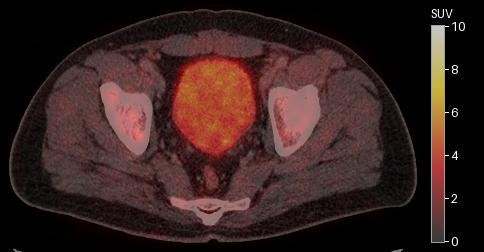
18F-FDG PET/CT, transverse slice; fused image.
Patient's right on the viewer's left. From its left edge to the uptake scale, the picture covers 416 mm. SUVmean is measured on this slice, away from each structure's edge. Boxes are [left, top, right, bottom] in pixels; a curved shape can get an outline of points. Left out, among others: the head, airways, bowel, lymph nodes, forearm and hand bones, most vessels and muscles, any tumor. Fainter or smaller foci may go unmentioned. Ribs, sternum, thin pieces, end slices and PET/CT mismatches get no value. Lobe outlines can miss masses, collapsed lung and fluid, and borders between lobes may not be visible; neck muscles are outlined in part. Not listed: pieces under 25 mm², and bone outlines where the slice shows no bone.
The slice passes through the pelvis.
Urinary bladder, [173, 60, 253, 140], peak SUV 5.5 in this picture. Left external iliac or femoral artery: [275, 57, 286, 68]. Right external iliac or femoral artery: [140, 59, 151, 70]. Left external iliac or femoral vein: [261, 66, 275, 85]. Right external iliac or femoral vein at [150, 69, 165, 93]. Left gluteus maximus [250, 159, 376, 219]: SUVmean 0.6. Right gluteus maximus, outline 50,149 62,152 84,168 105,171 149,186 169,206 168,215 156,215 139,205 59,187 46,164 46,154, SUVmean 0.7. Left gluteus medius [301, 86, 376, 165]: SUVmean 0.8. The right gluteus medius is at [47, 86, 95, 162], SUVmean 0.9. The left gluteus minimus is at [309, 80, 343, 148], SUVmean 1.0. Right gluteus minimus, outline 87,77 94,83 100,116 123,148 101,144 87,125 79,107 79,88, SUVmean 0.9. Left iliopsoas, [278, 56, 320, 85], SUVmean 1.2. The right iliopsoas is at [98, 54, 149, 91], SUVmean 1.1. Left ilium and acetabulum [267, 85, 320, 155]: SUVmean 1.6. Right ilium [99, 82, 151, 153]: SUVmean 1.9. Sacrum, [170, 197, 249, 224], SUVmean 1.3.